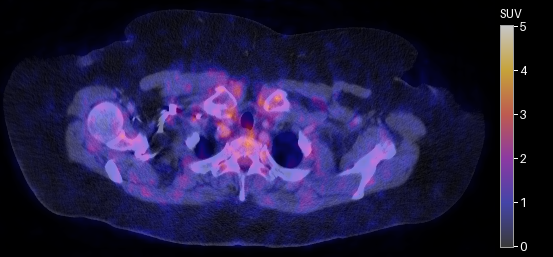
PET/CT with FDG, axial view; fused image.
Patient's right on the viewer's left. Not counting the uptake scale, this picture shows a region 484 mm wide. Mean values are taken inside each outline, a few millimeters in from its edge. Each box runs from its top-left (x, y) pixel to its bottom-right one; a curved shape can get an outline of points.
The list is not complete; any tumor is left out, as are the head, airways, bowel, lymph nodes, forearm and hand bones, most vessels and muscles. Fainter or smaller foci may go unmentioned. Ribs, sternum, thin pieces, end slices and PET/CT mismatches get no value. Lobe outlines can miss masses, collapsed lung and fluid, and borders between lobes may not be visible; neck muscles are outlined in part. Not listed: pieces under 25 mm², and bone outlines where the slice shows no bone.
Level of the thoracic inlet.
On this slice:
- Left upper lobe: (274, 134) to (300, 167)
- Right upper lobe: (197, 139) to (211, 155)
- Left deep back muscles: (248, 176) to (273, 198); SUVmean 1.1
- Right deep back muscles: (209, 173) to (237, 193); SUVmean 0.9
- Left clavicle: (264, 89) to (290, 111); SUVmean 2.2
- Right clavicle: (201, 87) to (235, 111); SUVmean 1.7
- Right humerus: (87, 102) to (123, 142); SUVmean 1.2
- Left scapula: outline (382, 140) (390, 141) (395, 153) (376, 164) (362, 196) (353, 198) (359, 180) (356, 175) (345, 173); SUVmean 1.3
- Right scapula: (104, 130) to (147, 159) and (105, 159) to (121, 182); SUVmean 1.5
- Vertebrae (parts of two levels): (231, 137) to (260, 149) and outline (232, 150) (243, 153) (257, 150) (259, 163) (270, 170) (273, 179) (266, 179) (259, 172) (249, 172) (254, 160) (247, 155) (237, 157) (237, 170) (226, 170) (215, 176) (212, 171) (231, 158) (234, 153) and (240, 177) to (243, 199)
- Right ribs: (186, 133) to (199, 149) and outline (227, 144) (229, 146) (228, 154) (217, 164) (205, 172) (197, 172) (192, 169) (191, 164) (216, 156)
- Left ribs: (298, 136) to (310, 155) and outline (263, 147) (278, 166) (288, 170) (308, 170) (308, 172) (299, 179) (284, 179) (276, 175) (271, 165) (262, 158)